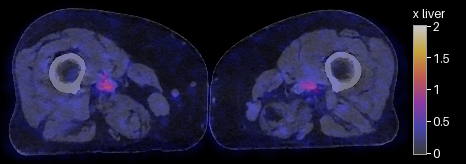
FDG PET/CT, transverse slice; PET fused with CT.
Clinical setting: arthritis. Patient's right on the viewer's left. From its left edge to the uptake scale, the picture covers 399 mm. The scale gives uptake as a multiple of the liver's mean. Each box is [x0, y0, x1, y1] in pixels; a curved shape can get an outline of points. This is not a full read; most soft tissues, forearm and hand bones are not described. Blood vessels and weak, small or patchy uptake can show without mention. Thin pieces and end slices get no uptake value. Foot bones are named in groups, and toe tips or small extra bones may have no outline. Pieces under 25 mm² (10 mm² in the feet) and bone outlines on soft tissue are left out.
Thighs.
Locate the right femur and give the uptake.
At [49, 53, 85, 93]; mean uptake 0.1 times the liver's.
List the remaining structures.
Left femur: [325, 51, 361, 90]; mean uptake 0.1 times the liver's